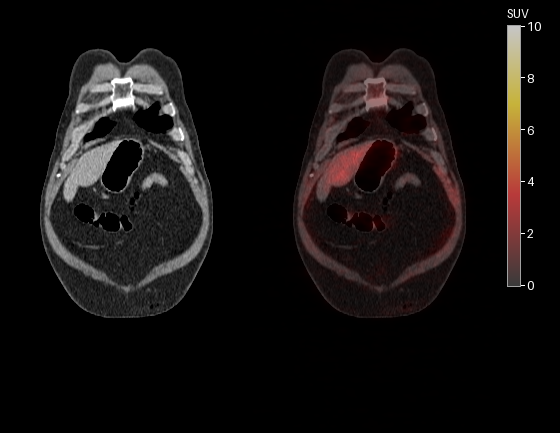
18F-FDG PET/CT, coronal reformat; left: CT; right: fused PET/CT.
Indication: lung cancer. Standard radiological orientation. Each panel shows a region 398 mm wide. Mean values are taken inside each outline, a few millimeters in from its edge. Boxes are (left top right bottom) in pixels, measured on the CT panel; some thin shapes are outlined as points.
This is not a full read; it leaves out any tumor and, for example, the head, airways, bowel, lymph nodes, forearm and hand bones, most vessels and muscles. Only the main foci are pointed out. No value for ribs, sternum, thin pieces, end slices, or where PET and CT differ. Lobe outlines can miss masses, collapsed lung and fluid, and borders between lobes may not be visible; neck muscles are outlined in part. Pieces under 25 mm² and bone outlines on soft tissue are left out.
The plane lies in the front part of the trunk.
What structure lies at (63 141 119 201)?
Liver, SUVmean 1.9.
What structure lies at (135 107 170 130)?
Left upper lobe.
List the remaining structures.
Stomach: (99 139 143 192); SUVmean 0.6
Right middle lobe: (87 120 112 138)
Sternum: (111 77 133 110)
Left rib: (179 129 182 140)